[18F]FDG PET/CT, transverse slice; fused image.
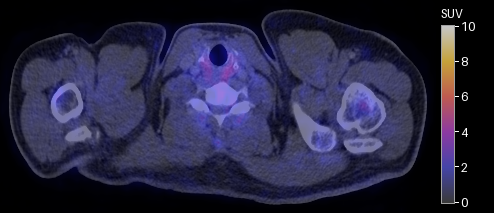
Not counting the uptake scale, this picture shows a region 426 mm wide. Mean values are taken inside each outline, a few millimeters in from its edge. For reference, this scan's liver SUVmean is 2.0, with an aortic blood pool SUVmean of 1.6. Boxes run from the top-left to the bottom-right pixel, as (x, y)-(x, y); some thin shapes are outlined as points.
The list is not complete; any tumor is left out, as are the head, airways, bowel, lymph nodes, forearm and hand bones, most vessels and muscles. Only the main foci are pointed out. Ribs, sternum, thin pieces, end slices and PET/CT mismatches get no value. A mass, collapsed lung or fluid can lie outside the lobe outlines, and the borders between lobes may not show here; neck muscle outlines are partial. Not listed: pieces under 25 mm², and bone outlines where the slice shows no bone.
Lower neck.
Left paraspinal muscles (part), (227, 119)-(249, 150), mean SUV 1.3. Right paraspinal muscles (part), (183, 117)-(211, 150), mean SUV 1.1. Left clavicle (293, 104)-(335, 150): mean SUV 1.3. Left humerus, (337, 82)-(385, 135), mean SUV 1.6. The right humerus is at (51, 83)-(82, 122), mean SUV 1.2. Left scapula (344, 136)-(380, 152): mean SUV 1.0. Right scapula: (66, 126)-(90, 141). Cervical vertebrae (parts of two levels) at (206, 84)-(246, 103) and (187, 99)-(208, 109) and (232, 102)-(252, 110) and (233, 110)-(248, 113) and (216, 116)-(223, 123).
There is a focus of increased uptake in the lower neck, near the midline, next to the spine (SUV up to 3.6 here), at (221, 62)-(233, 81). There is a focus of increased uptake in the lower neck, right of the midline, in front of the spine (SUV up to 3.1 here), at (201, 59)-(211, 75).